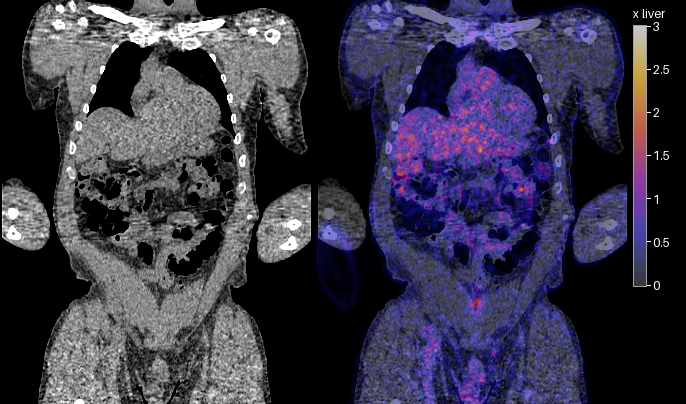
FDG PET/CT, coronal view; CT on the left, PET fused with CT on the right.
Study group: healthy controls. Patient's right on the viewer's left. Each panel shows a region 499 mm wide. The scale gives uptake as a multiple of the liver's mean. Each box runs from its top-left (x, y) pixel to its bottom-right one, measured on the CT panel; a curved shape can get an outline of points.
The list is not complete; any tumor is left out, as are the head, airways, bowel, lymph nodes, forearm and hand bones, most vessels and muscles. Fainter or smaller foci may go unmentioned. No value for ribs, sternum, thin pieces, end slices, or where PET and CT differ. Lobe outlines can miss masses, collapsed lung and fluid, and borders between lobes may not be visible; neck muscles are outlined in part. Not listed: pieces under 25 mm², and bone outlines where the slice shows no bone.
The plane lies in the front part of the trunk.
[{"structure": "liver", "location": "(76, 108) to (189, 163)", "uptake": "mean uptake on this slice 1.0 times the whole liver's mean"}, {"structure": "right middle lobe", "location": "(89, 81) to (134, 116)", "uptake": "mean uptake 0.2 times the liver's"}, {"structure": "left upper lobe", "location": "outline (196, 50) (205, 53) (219, 73) (221, 84) (226, 94) (225, 99) (228, 104) (233, 135) (222, 126) (221, 108) (210, 92) (190, 80) (173, 66) (168, 65) (168, 60) (173, 53) (191, 53)", "uptake": "mean uptake 0.2 times the liver's"}, {"structure": "right upper lobe", "location": "(101, 42) to (151, 82)", "uptake": "mean uptake 0.2 times the liver's"}, {"structure": "stomach", "location": "(142, 136) to (211, 166)", "uptake": "mean uptake 0.9 times the liver's; in or next to it: peak uptake 2.4 times the liver's mean"}, {"structure": "left thyroid lobe", "location": "(165, 6) to (173, 11)"}, {"structure": "right thyroid lobe", "location": "(158, 3) to (164, 11)"}, {"structure": "myocardium", "location": "outline (185, 85) (201, 85) (215, 98) (219, 115) (217, 123) (208, 131) (195, 131) (177, 118) (173, 112) (172, 101) (174, 95)", "uptake": "mean uptake 0.4 times the liver's"}, {"structure": "right atrium", "location": "(131, 79) to (148, 100)", "uptake": "mean uptake 0.6 times the liver's"}, {"structure": "left ventricle", "location": "(183, 91) to (213, 125)", "uptake": "mean uptake 0.7 times the liver's"}, {"structure": "right ventricle", "location": "(141, 79) to (189, 129)", "uptake": "mean uptake 0.8 times the liver's"}, {"structure": "aorta", "location": "(140, 57) to (160, 90)", "uptake": "mean uptake 0.7 times the liver's"}, {"structure": "left external iliac or femoral artery", "location": "(202, 329) to (208, 346)"}, {"structure": "right external iliac or femoral artery", "location": "(112, 323) to (119, 337)"}, {"structure": "right femoral vein", "location": "(115, 332) to (123, 346)"}, {"structure": "pulmonary artery", "location": "(163, 66) to (181, 81)", "uptake": "mean uptake 1.0 times the liver's"}, {"structure": "right iliopsoas", "location": "(97, 309) to (109, 339)"}, {"structure": "left clavicle", "location": "(177, 19) to (223, 37)", "uptake": "mean uptake 0.5 times the liver's"}, {"structure": "right clavicle", "location": "outline (90, 6) (111, 7) (122, 15) (150, 20) (151, 31) (146, 34) (142, 33) (135, 25) (125, 24) (99, 12) (94, 12) and (70, 1) to (74, 9)", "uptake": "mean uptake 0.5 times the liver's"}, {"structure": "right femur", "location": "(74, 398) to (84, 403)"}, {"structure": "left humerus", "location": "(264, 28) to (279, 43)", "uptake": "mean uptake 0.5 times the liver's"}, {"structure": "right humerus", "location": "(53, 19) to (64, 28)"}, {"structure": "left scapula", "location": "(248, 26) to (254, 34)"}, {"structure": "right scapula", "location": "(79, 18) to (86, 25) and (56, 6) to (62, 12)"}, {"structure": "sternum", "location": "(147, 31) to (162, 43) and (168, 32) to (180, 43)"}, {"structure": "right ribs", "location": "(129, 32) to (135, 41) and (112, 44) to (117, 50) and (99, 66) to (104, 72) and (91, 85) to (95, 91) and (83, 104) to (88, 112) and (75, 121) to (81, 129) and (69, 142) to (74, 153)"}, {"structure": "left ribs", "location": "(190, 38) to (199, 47) and (210, 54) to (215, 60) and (220, 75) to (225, 81) and (227, 94) to (231, 101) and (232, 114) to (235, 122) and (235, 133) to (239, 142) and (239, 155) to (245, 166) and (239, 183) to (245, 191)"}]